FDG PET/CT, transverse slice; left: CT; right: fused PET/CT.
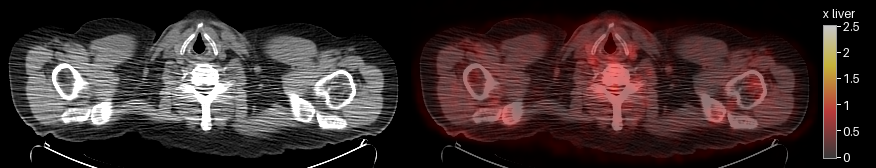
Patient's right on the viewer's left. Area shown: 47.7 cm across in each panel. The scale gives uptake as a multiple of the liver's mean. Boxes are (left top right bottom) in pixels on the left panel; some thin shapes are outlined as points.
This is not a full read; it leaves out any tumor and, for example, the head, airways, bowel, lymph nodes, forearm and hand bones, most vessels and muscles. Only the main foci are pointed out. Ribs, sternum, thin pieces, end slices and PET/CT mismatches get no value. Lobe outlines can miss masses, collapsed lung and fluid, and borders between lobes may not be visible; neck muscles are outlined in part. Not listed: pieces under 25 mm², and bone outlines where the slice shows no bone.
Lower neck.
Right thyroid lobe: (175 46 178 52). Left deep back muscles (part) (213 96 232 121): mean uptake 0.4 times the liver's. The right deep back muscles (part) are at (174 97 197 120), mean uptake 0.3 times the liver's. Left clavicle (289 93 313 120): mean uptake 0.5 times the liver's. Right clavicle at (91 102 112 123). Left humerus, (316 70 354 109), mean uptake 0.4 times the liver's. Right humerus (52 63 86 99): mean uptake 0.4 times the liver's. Left scapula at (314 108 344 127). The right scapula is at (63 101 90 121). Cervical vertebrae (parts of two levels), (190 64 216 82) and outline 215,75 218,83 231,84 210,102 210,128 203,129 201,103 192,92 184,92 178,87 183,84 190,85 200,95 207,96 214,88 213,84 207,82 and (191 79 198 84), mean uptake 0.8 times the liver's.